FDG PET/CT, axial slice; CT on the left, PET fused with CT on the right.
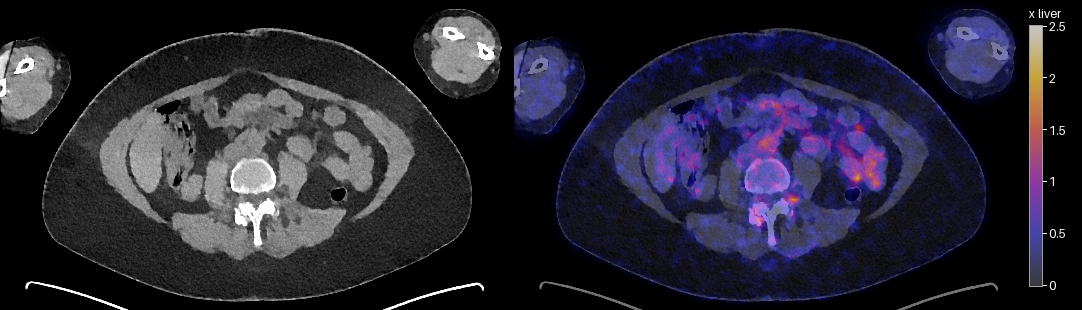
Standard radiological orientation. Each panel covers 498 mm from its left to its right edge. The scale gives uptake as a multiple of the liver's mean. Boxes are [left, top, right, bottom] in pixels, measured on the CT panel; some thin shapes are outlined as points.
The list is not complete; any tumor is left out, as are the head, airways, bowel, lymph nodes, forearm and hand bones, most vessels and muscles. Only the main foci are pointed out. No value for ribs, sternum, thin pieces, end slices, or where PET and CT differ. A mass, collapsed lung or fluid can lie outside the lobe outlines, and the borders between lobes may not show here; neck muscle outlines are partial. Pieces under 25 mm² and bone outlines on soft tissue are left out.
The slice passes through the abdomen.
Outlined structures:
- Right kidney: [183, 175, 200, 199]
- Liver: [130, 114, 162, 191]
- Aorta: [249, 135, 266, 154]; mean uptake 1.1 times the liver's
- Inferior vena cava: [224, 142, 248, 159]; mean uptake 0.6 times the liver's
- Left deep back muscles: [264, 212, 330, 254]; mean uptake 0.2 times the liver's
- Right deep back muscles: [186, 220, 251, 256]; mean uptake 0.2 times the liver's
- Left psoas: [280, 155, 305, 195]; mean uptake 0.2 times the liver's
- Right psoas: [204, 160, 227, 205]; mean uptake 0.2 times the liver's
- Vertebrae (parts of two levels): [230, 160, 275, 193] and outline 267,201 274,208 274,213 264,214 261,218 258,226 261,243 260,247 255,247 252,221 247,217 241,222 244,217 239,208 241,205 248,205 257,212 and [233, 208, 240, 224]; mean uptake 0.6 times the liver's